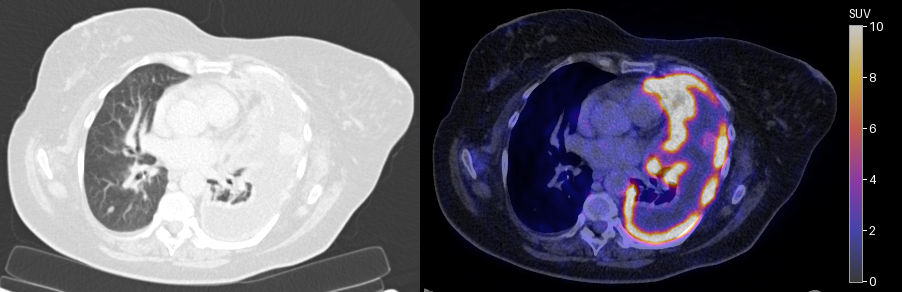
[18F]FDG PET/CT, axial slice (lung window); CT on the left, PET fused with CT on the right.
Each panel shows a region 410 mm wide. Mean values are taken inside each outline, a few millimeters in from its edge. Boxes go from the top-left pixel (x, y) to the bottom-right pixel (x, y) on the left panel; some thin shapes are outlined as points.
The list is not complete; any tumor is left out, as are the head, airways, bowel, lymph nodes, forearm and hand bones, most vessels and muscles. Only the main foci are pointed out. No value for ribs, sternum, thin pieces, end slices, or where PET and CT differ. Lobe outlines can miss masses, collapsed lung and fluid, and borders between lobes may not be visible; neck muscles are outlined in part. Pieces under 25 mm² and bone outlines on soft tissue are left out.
Chest.
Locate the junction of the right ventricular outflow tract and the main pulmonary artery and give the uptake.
At (190, 84) to (237, 125); SUVmean 2.0.
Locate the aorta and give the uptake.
At (167, 100) to (204, 134) and (179, 170) to (206, 196); SUVmean 1.7.
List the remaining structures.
Left atrium: (164, 137) to (220, 168); SUVmean 1.6
Right atrium: (155, 92) to (174, 125)
Left scapula: (308, 185) to (320, 203)
Right upper lobe: (116, 63) to (188, 86)
Right middle lobe: (84, 81) to (168, 163); SUVmean 0.8
Right lower lobe: (84, 161) to (168, 231) and (138, 155) to (155, 163); SUVmean 0.8
Left deep back muscles: (176, 244) to (214, 263); SUVmean 0.9
Left lower lobe: (217, 181) to (251, 204)
Right ribs: (127, 56) to (148, 71) and (99, 84) to (114, 97) and (84, 112) to (94, 128) and (78, 150) to (83, 188) and (135, 215) to (159, 237)
Left ribs: (269, 70) to (278, 77) and (293, 95) to (305, 111) and (304, 126) to (311, 140) and (298, 158) to (305, 177) and outline (276, 215) (271, 228) (258, 242) (238, 248) (206, 246) (191, 227) (194, 219) (211, 240) (238, 243) (254, 238)
Right deep back muscles: (133, 240) to (166, 256); SUVmean 0.9
Vertebrae (parts of two levels): (157, 197) to (170, 219) and (183, 200) to (192, 214) and (177, 219) to (190, 236) and (157, 228) to (169, 234) and (156, 234) to (182, 253) and (193, 238) to (202, 247)
Right scapula: (38, 150) to (51, 177)
Sternum: (198, 62) to (229, 72)
Increased uptake in the chest, left of the midline covers (220, 70) to (296, 194) (peak above SUV 10, the top of the scale). An area of increased uptake lies in the chest, left of the midline, next to a left rib, covering (196, 116) to (306, 245); peak above SUV 10, the top of the scale.